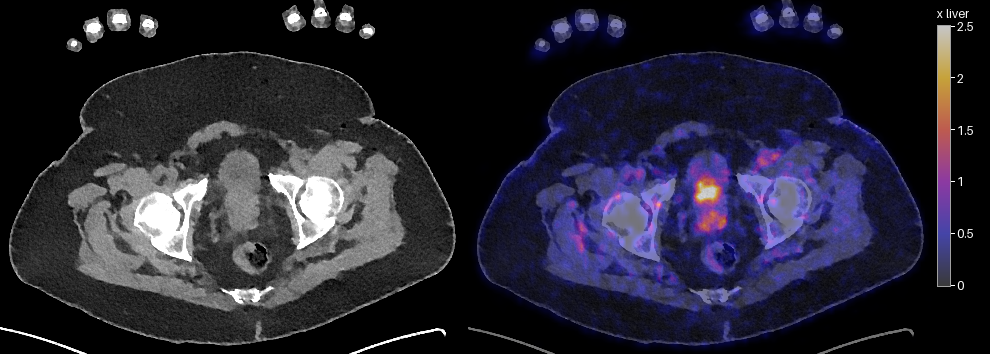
18F-FDG PET/CT, transverse slice; left: CT; right: fused PET/CT.
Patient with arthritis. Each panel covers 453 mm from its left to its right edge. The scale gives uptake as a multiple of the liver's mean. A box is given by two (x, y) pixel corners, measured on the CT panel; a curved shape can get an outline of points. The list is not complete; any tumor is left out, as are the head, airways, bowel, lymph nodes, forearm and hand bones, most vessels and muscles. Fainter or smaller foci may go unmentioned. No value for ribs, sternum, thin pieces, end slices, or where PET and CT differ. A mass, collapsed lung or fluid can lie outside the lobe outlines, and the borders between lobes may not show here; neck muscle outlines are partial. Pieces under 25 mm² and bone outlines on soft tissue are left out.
The slice passes through the pelvis.
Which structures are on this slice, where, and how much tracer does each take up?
The urinary bladder is at (218, 142)-(262, 195) and (234, 142)-(243, 149), peak above 2.5 times the liver's mean, the top of the scale. The left femoral artery is at (300, 150)-(310, 158). Right femoral artery: (153, 166)-(164, 175). Left femoral vein: (290, 153)-(299, 166). The right femoral vein is at (165, 167)-(178, 180). The left gluteus maximus is at outline (390, 221) (395, 221) (399, 227) (398, 241) (392, 248) (325, 278) (292, 300) (271, 302) (271, 293) (297, 270) (366, 241), mean uptake 0.3 times the liver's. The right gluteus maximus is at outline (89, 256) (129, 272) (167, 276) (207, 287) (221, 293) (225, 305) (214, 308) (162, 292) (108, 282) (86, 269) (85, 261), mean uptake 0.3 times the liver's. The left gluteus medius is at (348, 190)-(390, 240), mean uptake 0.4 times the liver's. Right gluteus medius, (86, 219)-(133, 266), mean uptake 0.5 times the liver's. Left gluteus minimus at outline (356, 182) (361, 184) (358, 206) (346, 225) (342, 225) (343, 215) (350, 208). Right gluteus minimus at outline (117, 227) (121, 227) (128, 235) (147, 244) (150, 251) (145, 254) (129, 246) (117, 235). Left iliopsoas, (302, 147)-(347, 174), mean uptake 0.3 times the liver's. Right iliopsoas (125, 169)-(156, 189): mean uptake 0.4 times the liver's. The left hip bone around the acetabulum is at outline (267, 172) (300, 178) (302, 185) (297, 189) (296, 202) (307, 214) (332, 218) (334, 223) (329, 230) (297, 250) (300, 242) (297, 218) (289, 198) (270, 185), mean uptake 0.4 times the liver's. The right hip bone around the acetabulum is at outline (204, 177) (208, 177) (205, 193) (191, 206) (188, 214) (185, 235) (185, 248) (191, 258) (188, 262) (155, 248) (152, 238) (170, 231) (183, 214) (181, 204) (174, 199) (175, 192), mean uptake 0.5 times the liver's. Sacrum at (224, 287)-(269, 302). Left femur, (300, 175)-(345, 220), mean uptake 0.3 times the liver's. Right femur, (132, 192)-(179, 237), mean uptake 0.2 times the liver's.
Increased uptake in or close to the urinary bladder lies at (229, 182)-(249, 200); peak above 2.5 times the liver's mean, the top of the scale.